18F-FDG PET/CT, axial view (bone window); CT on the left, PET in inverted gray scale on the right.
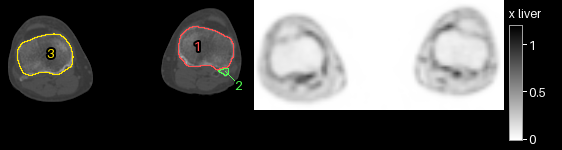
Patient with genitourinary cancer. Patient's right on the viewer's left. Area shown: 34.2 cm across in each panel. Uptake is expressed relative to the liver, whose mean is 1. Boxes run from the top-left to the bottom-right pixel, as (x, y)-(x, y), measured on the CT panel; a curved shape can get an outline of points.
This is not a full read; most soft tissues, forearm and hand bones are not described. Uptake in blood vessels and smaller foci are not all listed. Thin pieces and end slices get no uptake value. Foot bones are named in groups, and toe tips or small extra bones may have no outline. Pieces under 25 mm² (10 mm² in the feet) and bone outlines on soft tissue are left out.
Knee region.
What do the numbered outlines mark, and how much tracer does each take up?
1: left tibia, mean uptake 0.1 times the liver's
2: left fibula
3: right tibia, mean uptake 0.1 times the liver's
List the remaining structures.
Right fibula: (20, 74)-(28, 79)